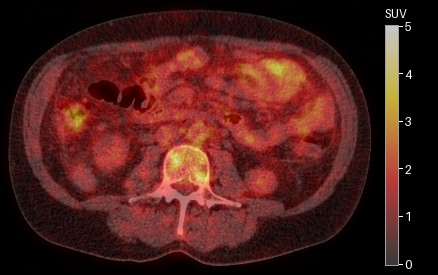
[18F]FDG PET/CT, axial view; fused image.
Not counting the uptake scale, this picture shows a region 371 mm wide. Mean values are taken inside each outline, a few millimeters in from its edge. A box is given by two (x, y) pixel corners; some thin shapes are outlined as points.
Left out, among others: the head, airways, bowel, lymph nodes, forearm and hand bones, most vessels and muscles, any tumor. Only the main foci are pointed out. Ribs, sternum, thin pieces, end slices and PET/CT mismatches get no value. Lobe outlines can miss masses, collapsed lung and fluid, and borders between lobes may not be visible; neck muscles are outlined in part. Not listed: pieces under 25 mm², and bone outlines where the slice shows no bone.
Abdomen.
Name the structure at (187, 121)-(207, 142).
Aorta, SUVmean 2.2.
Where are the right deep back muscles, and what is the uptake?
At (111, 204)-(176, 243); SUVmean 1.0.
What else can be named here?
Left deep back muscles: (188, 207)-(253, 248); SUVmean 1.0
Vertebra: outline (177, 146) (192, 146) (204, 152) (209, 163) (207, 183) (210, 191) (217, 197) (240, 204) (216, 202) (208, 206) (195, 199) (188, 200) (181, 234) (177, 233) (181, 201) (176, 197) (167, 200) (164, 196) (147, 196) (161, 186) (165, 157); SUVmean 2.7
Right kidney: (94, 135)-(127, 171); SUVmean 1.8
Left psoas: (211, 150)-(243, 196); SUVmean 1.1
Right psoas: (125, 147)-(158, 191); SUVmean 1.2
Inferior vena cava: (156, 124)-(180, 143); SUVmean 1.9
Left kidney: (245, 167)-(277, 193); SUVmean 1.8